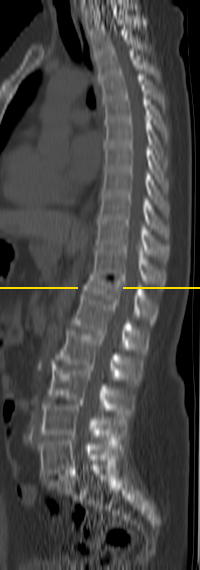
The yellow line on this side view shows where the following axial slice lies.
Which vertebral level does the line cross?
The slice is at T12.
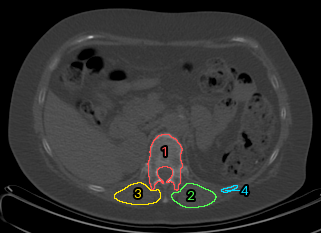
Axial CT, bone window.
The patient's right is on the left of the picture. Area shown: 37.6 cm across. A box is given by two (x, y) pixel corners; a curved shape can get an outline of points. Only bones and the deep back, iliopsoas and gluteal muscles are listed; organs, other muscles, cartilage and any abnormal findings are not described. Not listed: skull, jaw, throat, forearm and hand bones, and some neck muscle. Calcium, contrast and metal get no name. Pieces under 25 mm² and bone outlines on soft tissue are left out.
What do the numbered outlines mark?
1: T12
2: left paraspinal muscles
3: right paraspinal muscles
4: left rib
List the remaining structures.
Right ribs: (39, 89)-(44, 102) and (43, 139)-(50, 154) and (88, 184)-(103, 191)
Left ribs: (271, 76)-(277, 88) and (281, 108)-(285, 118) and (269, 149)-(278, 163)